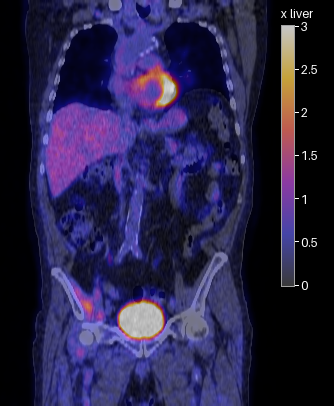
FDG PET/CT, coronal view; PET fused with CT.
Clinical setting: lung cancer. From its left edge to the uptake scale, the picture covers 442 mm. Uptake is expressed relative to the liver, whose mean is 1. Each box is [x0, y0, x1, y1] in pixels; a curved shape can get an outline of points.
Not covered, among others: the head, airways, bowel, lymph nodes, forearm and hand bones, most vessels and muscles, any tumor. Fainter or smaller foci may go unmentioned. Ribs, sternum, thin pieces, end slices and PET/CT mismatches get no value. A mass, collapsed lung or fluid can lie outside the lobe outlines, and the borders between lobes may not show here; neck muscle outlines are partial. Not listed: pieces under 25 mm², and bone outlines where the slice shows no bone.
The plane lies in the middle of the trunk.
| Structure | Location | Uptake |
|---|---|---|
| bladder | [117, 303, 163, 339] | peak above the display maximum of 3 x liver |
| liver | [46, 103, 136, 196] | mean uptake on this slice 1.1 times the whole liver's mean |
| lower lobe of the left lung | outline 198,81 225,81 227,96 221,90 215,90 214,86 194,86 193,90 185,90 180,99 175,102 182,87 187,87 188,84 197,84 | - |
| lower lobe of the right lung | [81, 100, 107, 108] and [53, 106, 59, 111] | - |
| middle lobe of the right lung | [54, 69, 110, 105] | about 0.2 x liver |
| upper lobe of the left lung | [165, 25, 225, 90] | about 0.2 x liver |
| upper lobe of the right lung | [61, 25, 116, 71] | about 0.2 x liver |
| pancreas | [165, 137, 179, 155] | about 0.8 x liver |
| stomach with its contents | [150, 109, 186, 133] | about 0.8 x liver |
| left lobe of the thyroid | [149, 3, 159, 21] | - |
| right lobe of the thyroid | [127, 0, 135, 15] | - |
| heart muscle | [163, 84, 171, 102] | peak above the display maximum of 3 x liver |
| left atrium | [133, 75, 162, 105] | about 1.0 x liver |
| right atrium | [109, 78, 132, 105] | about 0.8 x liver |
| aorta | [115, 34, 153, 77] and [124, 181, 142, 243] | about 0.6 x liver |
| left common iliac artery | [131, 240, 140, 255] | - |
| left external iliac artery | [170, 297, 173, 302] | - |
| right common iliac artery | [114, 240, 130, 261] | about 0.6 x liver |
| right external iliac artery | [105, 300, 109, 305] | - |
| left external iliac vein | [167, 303, 173, 311] | - |
| right external iliac vein | [105, 306, 110, 314] | - |
| IVC | [117, 106, 133, 127] and [118, 144, 126, 155] and [120, 200, 125, 218] and [122, 159, 126, 165] | about 0.6 x liver |
| portal or splenic vein | [160, 150, 165, 155] | - |
| pulmonary artery | [137, 56, 158, 68] | about 0.7 x liver |
| left gluteus medius | [219, 269, 237, 314] | about 0.3 x liver |
| left gluteus minimus | [209, 275, 224, 321] | about 0.3 x liver |
| right gluteus minimus | [56, 281, 67, 314] | - |
| left iliopsoas muscle | outline 207,262 207,271 192,297 192,302 188,308 177,311 175,305 176,278 181,278 184,287 192,287 and [196, 334, 214, 358] | about 0.3 x liver |
| right iliopsoas muscle | [72, 284, 103, 321] and [68, 344, 86, 361] | about 1.0 x liver |
| left iliac bone, acetabulum and pubis | outline 215,253 224,253 227,258 212,275 211,283 205,294 203,314 192,315 192,318 189,319 189,324 186,325 183,336 172,336 171,333 168,333 150,355 144,355 143,340 152,340 153,337 158,337 159,334 163,333 167,322 174,318 174,315 180,315 181,312 186,312 187,309 191,308 | about 0.3 x liver |
| right pelvic bone | outline 83,322 88,322 89,325 101,322 102,325 109,325 110,328 118,328 130,340 140,340 141,355 135,355 131,349 128,349 123,343 119,343 118,339 113,339 112,343 97,343 92,331 88,327 83,327 | about 0.5 x liver |
| right iliac bone | outline 52,269 60,269 66,280 69,281 74,296 77,297 80,303 82,318 76,318 66,290 61,281 51,274 | about 0.4 x liver |
| left clavicle | [169, 0, 181, 8] | - |
| right clavicle | [109, 0, 121, 8] | - |
| left femur | [186, 319, 208, 339] | about 0.1 x liver |
| right femur | [80, 331, 93, 346] | - |
| right ribs | [104, 19, 111, 24] and [84, 25, 90, 27] and [70, 31, 77, 36] and [64, 44, 69, 49] and [59, 59, 63, 65] and [55, 75, 59, 83] and [50, 94, 54, 99] and [47, 112, 51, 121] and [43, 134, 47, 143] and [40, 162, 43, 174] | - |
| left ribs | [178, 19, 186, 21] and [199, 22, 206, 27] and [209, 28, 215, 30] and [216, 37, 222, 43] and [221, 50, 225, 58] and [223, 66, 227, 71] and [227, 81, 231, 90] and [231, 100, 234, 108] and [235, 122, 239, 133] and [241, 156, 244, 161] | - |